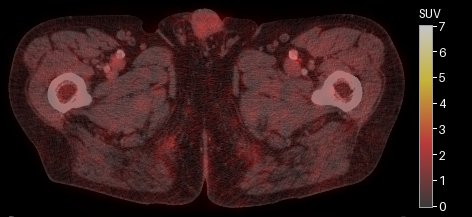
18F-FDG PET/CT, axial slice; PET fused with CT.
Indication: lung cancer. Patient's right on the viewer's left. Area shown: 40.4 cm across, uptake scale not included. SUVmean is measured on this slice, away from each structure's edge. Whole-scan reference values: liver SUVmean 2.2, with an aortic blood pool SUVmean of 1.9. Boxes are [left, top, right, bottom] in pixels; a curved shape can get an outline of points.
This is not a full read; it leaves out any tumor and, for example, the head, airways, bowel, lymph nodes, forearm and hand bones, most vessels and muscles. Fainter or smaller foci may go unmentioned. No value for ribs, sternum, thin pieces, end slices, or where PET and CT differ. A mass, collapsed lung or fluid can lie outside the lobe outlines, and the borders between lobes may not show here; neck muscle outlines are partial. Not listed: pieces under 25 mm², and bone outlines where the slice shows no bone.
Upper thighs.
Outlined structures:
- Left gluteus maximus: [246, 124, 350, 190]; SUVmean about 0.7
- Right gluteus maximus: [69, 129, 167, 190]; SUVmean about 0.7
- Left femur: [312, 70, 362, 111]; SUVmean about 1.1
- Right femur: [47, 72, 91, 112]; SUVmean about 1.2